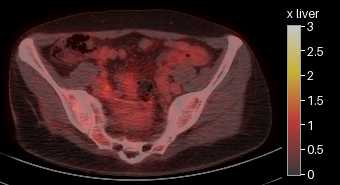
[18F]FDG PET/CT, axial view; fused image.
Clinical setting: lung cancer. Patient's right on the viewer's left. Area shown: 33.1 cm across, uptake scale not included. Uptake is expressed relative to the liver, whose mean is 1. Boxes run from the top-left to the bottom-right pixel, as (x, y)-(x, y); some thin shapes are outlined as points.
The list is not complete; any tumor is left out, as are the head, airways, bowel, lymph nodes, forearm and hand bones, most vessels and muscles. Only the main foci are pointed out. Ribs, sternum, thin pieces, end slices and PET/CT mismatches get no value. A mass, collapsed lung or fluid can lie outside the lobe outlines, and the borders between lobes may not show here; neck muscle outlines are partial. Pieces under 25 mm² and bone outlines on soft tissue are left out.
The slice passes through the pelvis.
Right iliac artery at (100, 69)-(103, 76). Left iliac vein at (169, 83)-(180, 93). The right iliac vein is at (93, 79)-(101, 86). The left gluteus maximus is at outline (239, 104) (240, 117) (232, 132) (169, 153) (171, 144) (221, 118), about 0.3 x liver. The right gluteus maximus is at outline (44, 113) (58, 124) (82, 134) (92, 143) (95, 151) (85, 150) (52, 131) (46, 124), about 0.3 x liver. The left gluteus medius is at outline (241, 56) (245, 56) (249, 64) (241, 93) (219, 113) (202, 119) (206, 107) (216, 93) (232, 79), about 0.3 x liver. The right gluteus medius is at outline (20, 62) (31, 68) (51, 90) (64, 109) (64, 119) (53, 118) (46, 112) (26, 84) (18, 66), about 0.3 x liver. The left gluteus minimus is at (214, 63)-(236, 92). Left iliopsoas muscle (171, 51)-(225, 91): about 0.3 x liver. The right iliopsoas muscle is at (45, 63)-(97, 89), about 0.3 x liver. Left iliac bone outline (229, 36) (237, 37) (241, 44) (235, 51) (227, 72) (207, 96) (195, 121) (175, 134) (172, 121) (179, 98) (200, 91) (209, 84) (226, 58): about 0.6 x liver. The right iliac bone is at outline (28, 38) (32, 40) (35, 52) (51, 78) (67, 90) (82, 92) (82, 99) (90, 115) (86, 132) (71, 122) (60, 96) (48, 81) (20, 58) (19, 46), about 0.6 x liver. The sacrum is at outline (84, 95) (91, 96) (99, 103) (106, 120) (103, 131) (108, 137) (143, 143) (143, 152) (150, 150) (151, 143) (163, 135) (170, 108) (177, 101) (171, 121) (174, 138) (162, 153) (153, 152) (139, 161) (129, 162) (119, 154) (123, 148) (120, 143) (115, 143) (111, 149) (100, 148) (89, 136) (92, 118), about 0.7 x liver.